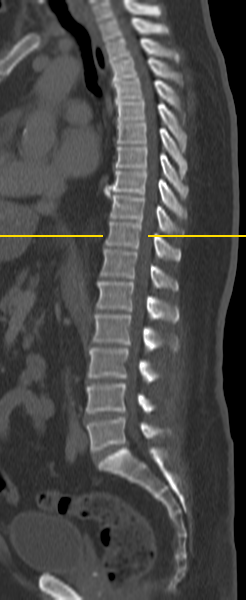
Sagittal CT along the spine; the yellow line, broken over the vertebra, marks the level of the next picture.
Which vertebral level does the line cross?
The line runs through the body of T11.
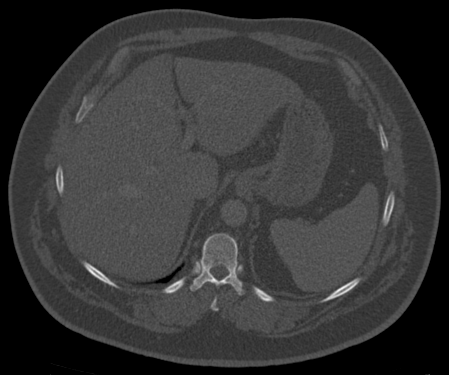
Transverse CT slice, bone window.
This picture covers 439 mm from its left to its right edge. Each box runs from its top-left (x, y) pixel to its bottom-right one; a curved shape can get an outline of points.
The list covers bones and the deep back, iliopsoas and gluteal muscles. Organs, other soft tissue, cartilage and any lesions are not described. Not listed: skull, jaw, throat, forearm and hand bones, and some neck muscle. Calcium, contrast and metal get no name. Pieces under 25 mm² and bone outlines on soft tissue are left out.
| Structure | Location |
|---|---|
| part of T10 | (212, 297) to (217, 310) |
| T11 vertebra | (190, 234) to (243, 295) |
| left 8th rib | (379, 125) to (388, 150) |
| left 9th rib | (382, 192) to (394, 225) |
| left 10th rib | (319, 279) to (358, 302) |
| left 11th rib | (253, 286) to (272, 301) and (238, 266) to (242, 273) |
| right 8th rib | (76, 97) to (92, 122) |
| right 9th rib | (56, 166) to (63, 196) |
| right 10th rib | (84, 263) to (120, 288) |
| right 11th rib | (164, 279) to (184, 292) and (192, 262) to (199, 273) |
| left deep back muscles | (221, 289) to (291, 330) |
| right deep back muscles | (139, 286) to (211, 322) |